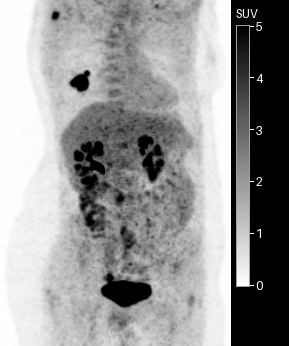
FDG PET maximum intensity projection (MIP), seen from 25° right of the front (right anterior oblique), from the shoulders to the upper thighs; darker means more uptake.
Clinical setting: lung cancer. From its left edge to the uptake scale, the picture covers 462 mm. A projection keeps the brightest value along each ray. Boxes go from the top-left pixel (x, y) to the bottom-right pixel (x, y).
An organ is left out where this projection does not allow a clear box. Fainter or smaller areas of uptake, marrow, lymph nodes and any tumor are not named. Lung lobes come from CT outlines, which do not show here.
Visible uptake, head to foot:
Liver: (61, 100) to (186, 195); around SUV 2.8 as projected
Left kidney: (134, 128) to (170, 187); peak above the display maximum of SUV 5
Right kidney: (67, 134) to (111, 193); peak above the display maximum of SUV 5
Bladder: (99, 272) to (153, 309); peak above the display maximum of SUV 5
There is a focus of increased uptake in the right lung field, in or next to the lower lobe of the right lung (peak above the display maximum of SUV 5), at (68, 69) to (90, 91). There is a focus of increased uptake at the level of the lower neck or upper chest, 14 cm right of the midline (peak above the display maximum of SUV 5), at (50, 11) to (60, 19).
Further areas of uptake project over the abdomen or pelvis at (83, 209) to (104, 231), (79, 183) to (93, 211), (124, 234) to (134, 249), (115, 191) to (125, 204), (120, 225) to (127, 235) and (101, 182) to (110, 187); brightest of these: peak above the display maximum of SUV 5.